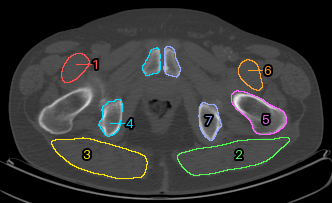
Transverse CT slice, bone window.
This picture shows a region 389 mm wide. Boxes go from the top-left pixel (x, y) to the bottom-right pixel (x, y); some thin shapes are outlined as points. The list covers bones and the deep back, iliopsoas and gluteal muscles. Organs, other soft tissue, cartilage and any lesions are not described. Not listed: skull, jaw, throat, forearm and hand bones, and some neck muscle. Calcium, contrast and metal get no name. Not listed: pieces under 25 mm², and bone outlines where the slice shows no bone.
Pelvis.
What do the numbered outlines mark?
1: right iliopsoas
2: left gluteus maximus
3: right gluteus maximus
4: right hip bone
5: left femur
6: left iliopsoas
7: left hip bone
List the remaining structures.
Right femur: (38, 76) to (106, 134)